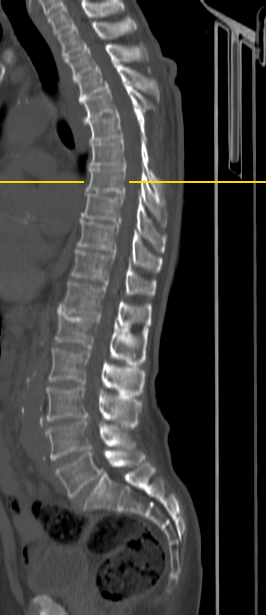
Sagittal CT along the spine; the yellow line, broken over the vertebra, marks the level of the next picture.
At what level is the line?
The line runs through the body of T8.
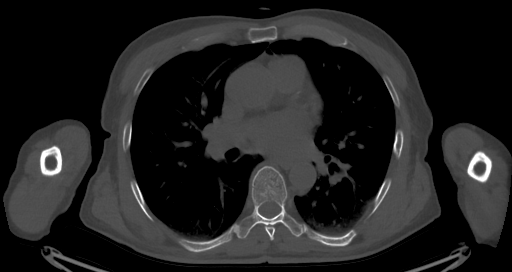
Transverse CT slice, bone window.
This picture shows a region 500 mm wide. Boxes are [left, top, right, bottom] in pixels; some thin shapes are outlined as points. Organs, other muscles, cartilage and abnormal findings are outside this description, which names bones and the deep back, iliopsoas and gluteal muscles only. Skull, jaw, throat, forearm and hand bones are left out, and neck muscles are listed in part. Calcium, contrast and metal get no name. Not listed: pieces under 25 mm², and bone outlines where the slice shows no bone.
Part of T7: [264, 226, 274, 236]. T8 vertebra: [237, 166, 301, 237]. Left 5th rib: [385, 78, 399, 107]. Left 6th rib at [393, 132, 402, 159]. Left 7th rib: [368, 182, 389, 217]. Left 8th rib at outline 301,224 309,230 328,237 343,237 351,231 354,235 344,245 328,245 308,237 307,233 303,232. Right 5th rib at [134, 70, 151, 95]. Right 6th rib at [123, 125, 131, 151]. Right 7th rib: [131, 183, 152, 220]. Right 8th rib at outline 238,223 237,230 228,241 211,248 193,251 181,242 199,243 214,240. Sternum: [248, 26, 277, 42]. Left humerus: [467, 150, 491, 182]. Right humerus: [39, 145, 62, 176]. The left deep back muscles are at [276, 229, 307, 249]. Right deep back muscles at [233, 228, 266, 248].